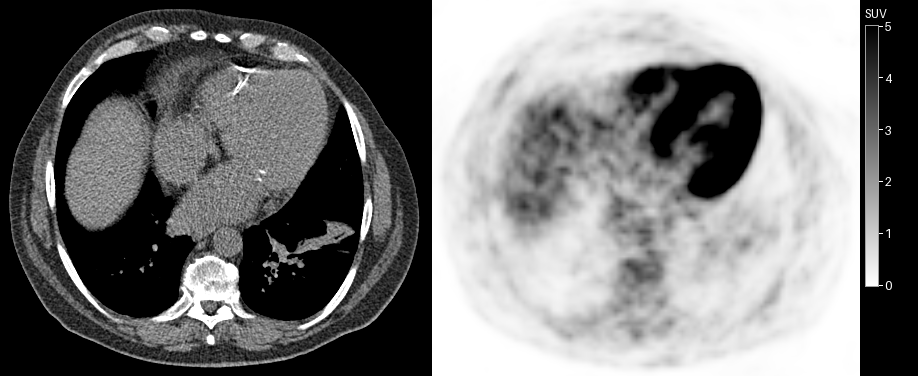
FDG PET/CT, axial slice; left: CT; right: PET, darker meaning more uptake.
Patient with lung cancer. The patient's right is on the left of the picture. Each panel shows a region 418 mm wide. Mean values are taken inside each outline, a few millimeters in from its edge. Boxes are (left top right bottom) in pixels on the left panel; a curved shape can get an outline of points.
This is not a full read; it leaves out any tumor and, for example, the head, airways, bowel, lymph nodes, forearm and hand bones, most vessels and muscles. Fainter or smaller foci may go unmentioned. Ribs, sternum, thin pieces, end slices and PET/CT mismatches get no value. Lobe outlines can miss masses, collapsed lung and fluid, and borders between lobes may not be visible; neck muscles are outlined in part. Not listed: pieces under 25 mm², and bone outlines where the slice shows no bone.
Level of the lung bases and upper abdomen.
Outlined structures:
- Liver: (68 102 145 226); SUVmean about 2.9
- Left lower lobe: outline 343,221 361,221 356,249 344,280 321,309 307,317 283,320 260,314 246,303 240,289 243,258 259,262 261,274 269,281 297,282 311,266 334,266 348,256 351,239 345,225 340,224 and (284 201 328 224); SUVmean about 0.5
- Right lower lobe: (55 161 193 317); SUVmean about 0.6
- Right middle lobe: outline 146,51 154,53 144,68 139,89 128,93 117,86 101,98 83,121 67,160 55,161 64,115 81,84 104,62 and (146 101 154 117); SUVmean about 0.7
- Left upper lobe: (292 107 362 223); SUVmean about 0.5
- Myocardium: outline 294,71 310,74 321,85 328,107 327,135 316,161 299,183 279,194 266,195 261,190 297,163 314,135 318,105 312,88 302,81 294,81 281,90 264,118 237,139 233,157 226,150 223,133 280,79; over SUV 5, where the scale ends
- Left atrium: (180 161 259 224); SUVmean about 2.0
- Right atrium: (152 115 213 183); SUVmean about 2.4
- Left ventricle: (234 82 317 189); over SUV 5, where the scale ends
- Right ventricle: (194 67 288 130); over SUV 5, where the scale ends
- Aorta: (212 228 242 257); SUVmean about 1.7
- Left deep back muscles: (217 322 271 344); SUVmean about 1.1
- Right deep back muscles: (148 321 205 343); SUVmean about 1.2
- Vertebrae (parts of three levels): (185 256 236 291) and (201 288 233 301) and (191 293 202 312) and (218 307 230 312) and (188 312 233 327) and (208 335 213 343); SUVmean about 2.9
- Right ribs: (63 68 87 107) and (46 162 54 209) and outline 60,247 70,259 77,277 90,297 110,317 100,311 72,280 61,258 58,249 and outline 184,289 191,297 191,302 185,311 172,319 158,320 157,318 181,299
- Left ribs: outline 346,104 347,104 348,105 348,107 350,108 351,112 353,113 354,118 356,119 357,124 359,125 359,129 361,130 361,134 362,135 362,141 364,142 364,157 365,158 364,159 364,161 362,161 362,159 360,158 360,155 358,154 357,144 355,143 354,133 352,132 351,121 349,120 348,105 and (362 201 371 240) and outline 352,270 354,270 353,278 336,306 316,323 304,329 298,327 308,324 322,314 and (230 292 251 317)